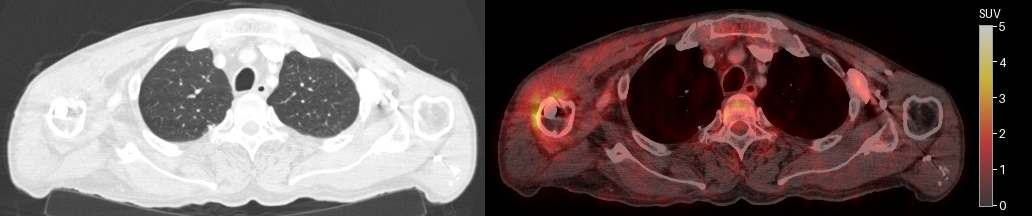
[18F]FDG PET/CT, axial view (lung window); left: CT; right: fused PET/CT.
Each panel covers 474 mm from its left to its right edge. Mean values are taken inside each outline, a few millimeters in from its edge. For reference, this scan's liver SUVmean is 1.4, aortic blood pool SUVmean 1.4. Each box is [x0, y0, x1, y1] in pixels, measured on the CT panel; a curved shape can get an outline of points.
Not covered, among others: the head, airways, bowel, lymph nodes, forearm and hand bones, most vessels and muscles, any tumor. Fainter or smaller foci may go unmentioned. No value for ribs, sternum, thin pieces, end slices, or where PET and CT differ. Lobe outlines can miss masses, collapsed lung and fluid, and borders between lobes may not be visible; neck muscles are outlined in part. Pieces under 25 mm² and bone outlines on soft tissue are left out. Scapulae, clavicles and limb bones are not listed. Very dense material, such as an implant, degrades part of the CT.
Thoracic level.
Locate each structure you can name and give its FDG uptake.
On this slice:
- Left upper lobe: [266, 50, 359, 138]; SUVmean 0.3, well below the liver
- Right upper lobe: [138, 46, 233, 141]; SUVmean 0.3, well below the liver
- Left deep back muscles: [258, 142, 294, 172]; SUVmean 0.7
- Right deep back muscles: [211, 144, 247, 178]; SUVmean 0.6
- Sternum: [220, 14, 285, 40]
- Vertebrae (parts of two levels): [241, 95, 257, 98] and outline 237,106 251,109 262,106 267,125 283,135 283,138 264,140 254,152 253,160 248,150 237,141 217,141 218,135 230,133 234,128; SUVmean 0.9
- Right ribs: [188, 27, 208, 49] and [155, 38, 176, 58] and [129, 73, 139, 97] and [222, 112, 232, 125] and outline 143,130 160,141 170,144 177,154 164,154 158,151 146,140 and [210, 130, 218, 140]
- Left ribs: [297, 35, 317, 55] and [332, 53, 353, 77] and [360, 98, 370, 118] and [268, 109, 278, 124] and [325, 135, 351, 151]
There is a focus of increased uptake at the level of the chest, 20 cm right of the midline (peak SUV 3.3 in this picture), at [42, 98, 52, 130]. A focus of increased uptake lies at the level of the chest, 18 cm right of the midline, at [61, 92, 71, 99]; peak SUV 2.9 in this picture.